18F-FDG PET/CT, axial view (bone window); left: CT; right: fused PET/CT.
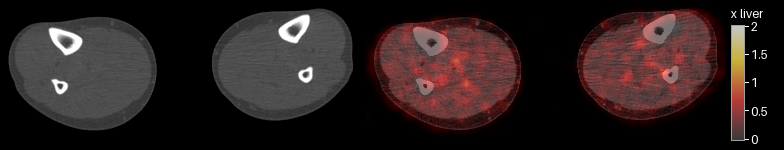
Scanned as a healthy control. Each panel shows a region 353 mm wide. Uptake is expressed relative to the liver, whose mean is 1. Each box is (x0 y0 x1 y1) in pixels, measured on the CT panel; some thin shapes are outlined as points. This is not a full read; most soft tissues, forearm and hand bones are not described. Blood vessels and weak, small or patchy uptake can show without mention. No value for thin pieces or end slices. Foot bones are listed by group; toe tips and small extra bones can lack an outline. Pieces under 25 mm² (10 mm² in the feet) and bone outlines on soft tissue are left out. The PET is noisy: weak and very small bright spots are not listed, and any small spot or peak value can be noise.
The slice passes through the lower legs.
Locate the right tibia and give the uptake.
At (48 27 82 55); mean uptake 0.1 times the liver's.
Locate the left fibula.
At (297 66 313 83).
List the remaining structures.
Left tibia: (278 14 310 43); mean uptake 0.2 times the liver's
Right fibula: (51 78 68 94)